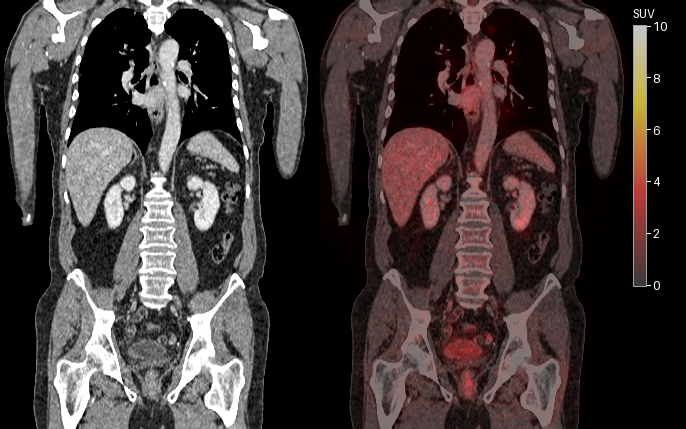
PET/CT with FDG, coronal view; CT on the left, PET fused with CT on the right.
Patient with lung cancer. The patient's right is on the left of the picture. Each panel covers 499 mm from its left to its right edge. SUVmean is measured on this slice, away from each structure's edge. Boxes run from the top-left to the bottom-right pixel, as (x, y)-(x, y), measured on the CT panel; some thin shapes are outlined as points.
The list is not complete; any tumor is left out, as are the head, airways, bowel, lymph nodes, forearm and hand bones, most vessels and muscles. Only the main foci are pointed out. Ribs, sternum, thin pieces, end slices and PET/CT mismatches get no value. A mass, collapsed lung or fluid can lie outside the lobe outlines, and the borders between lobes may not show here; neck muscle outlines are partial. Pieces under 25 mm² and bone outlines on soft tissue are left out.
The plane lies in the middle of the trunk.
[{"structure": "left adrenal gland", "location": "(180, 159)-(182, 164)"}, {"structure": "right adrenal gland", "location": "(130, 148)-(138, 166)"}, {"structure": "urinary bladder", "location": "(128, 341)-(151, 357) and (157, 347)-(165, 355)", "uptake": "peak SUV 3.3 in this picture"}, {"structure": "left kidney", "location": "(188, 176)-(218, 229)", "uptake": "SUVmean 1.9, similar to the liver"}, {"structure": "right kidney", "location": "(104, 176)-(134, 228)", "uptake": "SUVmean 1.8, similar to the liver"}, {"structure": "liver", "location": "(65, 127)-(132, 226)", "uptake": "SUVmean 1.9"}, {"structure": "left lower lobe", "location": "(179, 77)-(241, 141)", "uptake": "SUVmean 0.4, well below the liver"}, {"structure": "right lower lobe", "location": "(68, 75)-(151, 153) and (136, 81)-(143, 91)", "uptake": "SUVmean 0.3, well below the liver"}, {"structure": "right middle lobe", "location": "(80, 67)-(121, 83)"}, {"structure": "left upper lobe", "location": "(164, 9)-(229, 85)", "uptake": "SUVmean 0.3, well below the liver"}, {"structure": "right upper lobe", "location": "(80, 9)-(150, 72)", "uptake": "SUVmean 0.3, well below the liver"}, {"structure": "pancreas", "location": "(208, 172)-(213, 175)"}, {"structure": "spleen", "location": "(186, 131)-(238, 171)", "uptake": "SUVmean 1.4, below the liver"}, {"structure": "left atrium", "location": "(144, 90)-(162, 106)"}, {"structure": "aorta", "location": "(158, 39)-(180, 171)", "uptake": "SUVmean 1.3, below the liver"}, {"structure": "left iliac vein", "location": "(172, 296)-(181, 308)"}, {"structure": "portal and splenic vein", "location": "(206, 165)-(210, 168)"}, {"structure": "pulmonary artery", "location": "(177, 60)-(189, 68)"}, {"structure": "left gluteus medius", "location": "(223, 287)-(250, 355)", "uptake": "SUVmean 0.5"}, {"structure": "right gluteus medius", "location": "(49, 283)-(79, 362)", "uptake": "SUVmean 0.6"}, {"structure": "left gluteus minimus", "location": "(211, 311)-(228, 357)", "uptake": "SUVmean 0.7"}, {"structure": "right gluteus minimus", "location": "outline (82, 302) (87, 305) (93, 318) (92, 331) (87, 342) (78, 353) (63, 359) (63, 354) (73, 346) (77, 338) (80, 327) (80, 303)", "uptake": "SUVmean 0.7"}, {"structure": "left psoas", "location": "(173, 204)-(196, 291)", "uptake": "SUVmean 0.7"}, {"structure": "left iliopsoas", "location": "(192, 285)-(226, 312)", "uptake": "SUVmean 0.6"}, {"structure": "right iliopsoas", "location": "outline (139, 210) (139, 258) (135, 273) (126, 289) (115, 298) (111, 306) (109, 308) (101, 308) (93, 301) (86, 283) (88, 281) (93, 288) (115, 289) (116, 283) (113, 274) (124, 243) (124, 236) (127, 233) (132, 217)", "uptake": "SUVmean 0.6"}, {"structure": "left ilium, acetabulum and ischium", "location": "outline (232, 274) (238, 275) (243, 287) (240, 284) (229, 294) (213, 313) (209, 322) (213, 355) (209, 355) (204, 360) (198, 372) (189, 381) (185, 382) (173, 402) (169, 404) (168, 393) (177, 387) (181, 379) (183, 362) (193, 338) (190, 320) (194, 315) (199, 315) (211, 309) (221, 299) (229, 286)", "uptake": "SUVmean 0.6"}, {"structure": "right ilium and acetabulum", "location": "outline (73, 270) (81, 272) (84, 286) (96, 306) (105, 311) (111, 311) (114, 317) (109, 326) (109, 338) (114, 348) (121, 381) (116, 377) (105, 374) (103, 368) (105, 362) (102, 356) (95, 351) (88, 351) (86, 347) (94, 327) (94, 313) (82, 288) (77, 286) (72, 278) (66, 278)", "uptake": "SUVmean 0.6"}, {"structure": "right ischium", "location": "(124, 388)-(135, 402)"}, {"structure": "sacrum", "location": "(144, 302)-(159, 308)"}, {"structure": "left femur", "location": "(200, 356)-(243, 426)", "uptake": "SUVmean 0.5"}, {"structure": "right femur", "location": "(54, 350)-(105, 428)", "uptake": "SUVmean 0.4"}, {"structure": "left scapula", "location": "(244, 22)-(267, 50) and (269, 9)-(285, 20)", "uptake": "SUVmean 0.4"}, {"structure": "right scapula", "location": "outline (44, 0) (52, 0) (57, 10) (62, 13) (75, 13) (63, 26) (62, 42) (54, 42) (52, 40) (52, 34) (57, 31) (58, 21) (51, 12) (46, 10) (43, 5)", "uptake": "SUVmean 0.5"}, {"structure": "vertebrae (parts of 8 levels)", "location": "(138, 0)-(177, 12) and (148, 13)-(165, 29) and (153, 28)-(161, 33) and (152, 178)-(163, 183) and (146, 187)-(168, 196) and (141, 200)-(173, 220) and (139, 227)-(175, 246) and (139, 251)-(175, 273) and (140, 275)-(172, 297)", "uptake": "SUVmean 1.2"}, {"structure": "right ribs", "location": "(144, 11)-(146, 18) and (92, 19)-(99, 27) and (82, 37)-(85, 46) and (76, 56)-(79, 65) and (72, 75)-(76, 83) and (72, 90)-(76, 100) and (69, 107)-(74, 117) and (65, 129)-(69, 140) and (62, 155)-(64, 166) and (63, 193)-(67, 203)"}, {"structure": "left ribs", "location": "(182, 0)-(191, 3) and (214, 19)-(222, 25) and (226, 32)-(231, 42) and (230, 49)-(234, 57) and (232, 66)-(237, 74) and (232, 81)-(237, 91) and (233, 96)-(238, 108) and (237, 120)-(241, 132) and (244, 146)-(248, 158) and (247, 185)-(248, 196)"}]